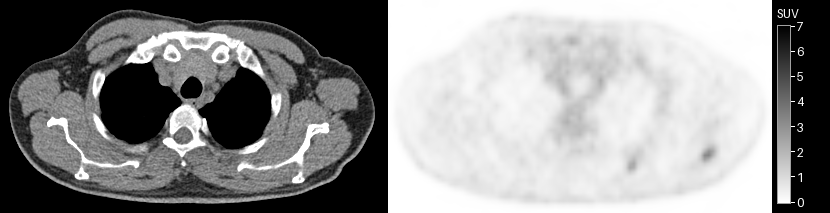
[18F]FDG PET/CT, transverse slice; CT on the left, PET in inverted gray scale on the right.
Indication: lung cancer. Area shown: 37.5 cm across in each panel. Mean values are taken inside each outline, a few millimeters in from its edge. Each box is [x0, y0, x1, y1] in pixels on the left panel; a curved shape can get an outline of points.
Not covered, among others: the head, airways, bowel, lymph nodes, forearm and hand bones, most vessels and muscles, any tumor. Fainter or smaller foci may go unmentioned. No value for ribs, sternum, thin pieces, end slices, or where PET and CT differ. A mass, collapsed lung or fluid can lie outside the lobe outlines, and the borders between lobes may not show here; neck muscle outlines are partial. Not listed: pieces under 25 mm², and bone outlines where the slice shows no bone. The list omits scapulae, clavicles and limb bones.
The slice passes through the chest.
Outlined structures:
Left upper lobe: [200, 69, 269, 147]; SUVmean 0.4
Right upper lobe: [100, 63, 179, 141]; SUVmean 0.3
Left deep back muscles: [188, 148, 216, 170]; SUVmean 0.7
Right deep back muscles: [148, 146, 176, 173]; SUVmean 0.7
Sternum: [169, 31, 222, 49]
Vertebra: outline 180,107 188,108 199,118 199,137 213,149 201,144 180,155 163,143 170,138 178,145 185,145 194,138 185,126 169,133 172,113; SUVmean 1.8
Right ribs: [125, 37, 156, 62] and [93, 73, 104, 96] and [94, 117, 107, 138]
Left ribs: [234, 42, 263, 78] and [271, 94, 280, 116] and [201, 119, 206, 131] and [240, 140, 264, 153]